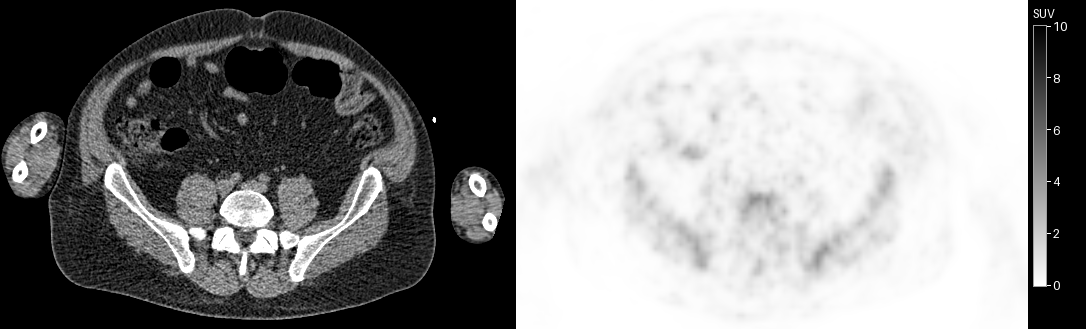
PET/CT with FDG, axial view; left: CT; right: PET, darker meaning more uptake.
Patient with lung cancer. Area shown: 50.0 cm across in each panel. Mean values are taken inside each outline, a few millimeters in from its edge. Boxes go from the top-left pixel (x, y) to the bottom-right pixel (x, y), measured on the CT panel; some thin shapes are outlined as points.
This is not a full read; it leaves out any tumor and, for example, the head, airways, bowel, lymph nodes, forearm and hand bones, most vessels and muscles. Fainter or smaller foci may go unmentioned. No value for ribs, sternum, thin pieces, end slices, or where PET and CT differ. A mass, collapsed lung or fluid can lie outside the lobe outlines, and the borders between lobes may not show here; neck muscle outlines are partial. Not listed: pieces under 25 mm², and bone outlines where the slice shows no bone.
Pelvic level.
[{"structure": "left iliac artery", "location": "(258, 174) to (270, 183)"}, {"structure": "right iliac artery", "location": "(229, 172) to (240, 183)"}, {"structure": "left iliac vein", "location": "(241, 180) to (267, 193)"}, {"structure": "right common iliac vein", "location": "(217, 180) to (233, 196)"}, {"structure": "left deep back muscles", "location": "(251, 258) to (288, 296)", "uptake": "SUVmean 0.7"}, {"structure": "right deep back muscles", "location": "(197, 249) to (237, 293)", "uptake": "SUVmean 0.6"}, {"structure": "left gluteus medius", "location": "outline (380, 195) (384, 195) (387, 204) (387, 223) (379, 240) (330, 273) (319, 276) (309, 273) (312, 261) (324, 247) (364, 217)", "uptake": "SUVmean 1.1"}, {"structure": "right gluteus medius", "location": "outline (104, 194) (113, 195) (150, 227) (170, 249) (173, 262) (161, 262) (127, 242) (107, 216)", "uptake": "SUVmean 1.1"}, {"structure": "left psoas", "location": "(277, 178) to (314, 226)", "uptake": "SUVmean 0.8"}, {"structure": "left iliacus", "location": "outline (355, 175) (359, 175) (359, 179) (345, 216) (327, 228) (308, 233) (306, 227) (327, 220) (337, 211)", "uptake": "SUVmean 0.7"}, {"structure": "right psoas", "location": "(178, 175) to (214, 222)", "uptake": "SUVmean 0.9"}, {"structure": "right iliacus", "location": "(146, 203) to (171, 219)"}, {"structure": "left ilium", "location": "outline (369, 166) (379, 172) (379, 193) (364, 214) (320, 247) (305, 267) (302, 279) (294, 282) (289, 267) (297, 254) (298, 243) (304, 237) (327, 231) (341, 222) (351, 208) (361, 175)", "uptake": "SUVmean 2.4"}, {"structure": "right ilium", "location": "outline (114, 161) (122, 167) (139, 202) (154, 217) (176, 224) (185, 231) (188, 250) (194, 258) (190, 273) (181, 270) (169, 244) (107, 188) (104, 175) (107, 166)", "uptake": "SUVmean 2.3"}, {"structure": "sacrum", "location": "(260, 229) to (299, 248) and (189, 227) to (205, 239) and (214, 227) to (230, 239)", "uptake": "SUVmean 1.5"}, {"structure": "vertebra", "location": "(220, 190) to (273, 226) and (218, 234) to (237, 251) and (252, 237) to (273, 251) and (240, 257) to (245, 273)", "uptake": "SUVmean 2.5"}]